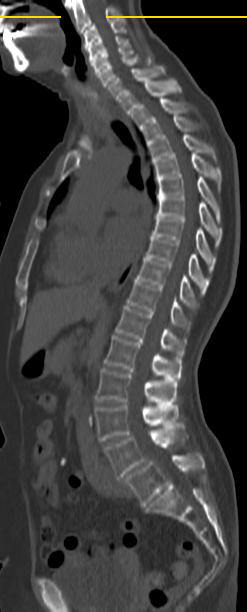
The yellow line on this side view shows where the following axial slice lies.
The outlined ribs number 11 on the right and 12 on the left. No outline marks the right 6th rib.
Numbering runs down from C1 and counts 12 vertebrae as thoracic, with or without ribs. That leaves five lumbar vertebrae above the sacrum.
Level: C2.
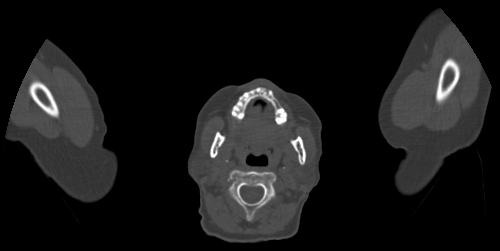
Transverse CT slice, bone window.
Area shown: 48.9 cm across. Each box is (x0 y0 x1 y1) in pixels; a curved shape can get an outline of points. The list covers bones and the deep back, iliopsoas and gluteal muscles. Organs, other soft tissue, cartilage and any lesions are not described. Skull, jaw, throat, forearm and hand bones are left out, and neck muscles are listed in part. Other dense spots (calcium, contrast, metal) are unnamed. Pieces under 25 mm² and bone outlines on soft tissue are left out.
[{"structure": "C2 vertebra", "location": "(228 170 276 221)"}, {"structure": "left humerus", "location": "(435 56 460 105)"}, {"structure": "right humerus", "location": "(28 78 59 118)"}]